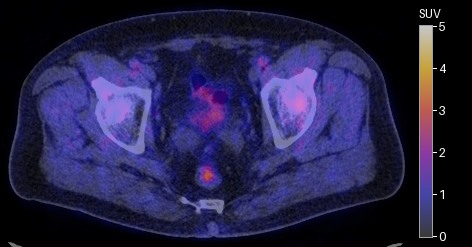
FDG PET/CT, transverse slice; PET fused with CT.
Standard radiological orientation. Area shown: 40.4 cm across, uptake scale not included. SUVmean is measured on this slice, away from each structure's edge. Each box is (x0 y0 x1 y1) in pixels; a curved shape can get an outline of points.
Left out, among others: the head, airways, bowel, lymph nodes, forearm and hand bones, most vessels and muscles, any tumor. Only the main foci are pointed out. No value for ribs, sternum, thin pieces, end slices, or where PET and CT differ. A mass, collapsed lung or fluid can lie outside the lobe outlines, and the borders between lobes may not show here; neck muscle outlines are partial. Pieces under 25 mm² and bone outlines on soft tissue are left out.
The slice passes through the pelvis.
On this slice:
Bladder: (187 107 224 123); SUV up to 2.4 here
Left external iliac or femoral artery: (258 56 269 65)
Right external iliac or femoral artery: (128 59 138 67)
Left external iliac or femoral vein: (248 65 260 81)
Right external iliac or femoral vein: (139 65 155 79)
Left gluteus maximus: outline 364,143 369,145 372,153 372,172 367,178 340,189 305,196 267,215 241,216 236,213 239,205 257,196 279,177 304,166 334,159; mean SUV 0.7
Right gluteus maximus: (44 154 180 218); mean SUV 0.7
Left gluteus medius: (299 76 363 159); mean SUV 1.0
Right gluteus medius: (39 88 86 158); mean SUV 0.9
Left gluteus minimus: outline 328,69 337,74 334,104 318,135 305,141 318,112; mean SUV 1.1
Right gluteus minimus: outline 73,83 80,85 84,102 110,140 109,145 94,141 77,121 70,96; mean SUV 0.9
Left iliopsoas muscle: (267 43 321 75); mean SUV 0.9
Right iliopsoas muscle: (82 56 141 85); mean SUV 0.9
Left iliac bone and acetabulum: (262 68 316 147); mean SUV 1.2
Right iliac bone and acetabulum: (91 78 150 153); mean SUV 1.0
Sacrum: (180 197 224 212)